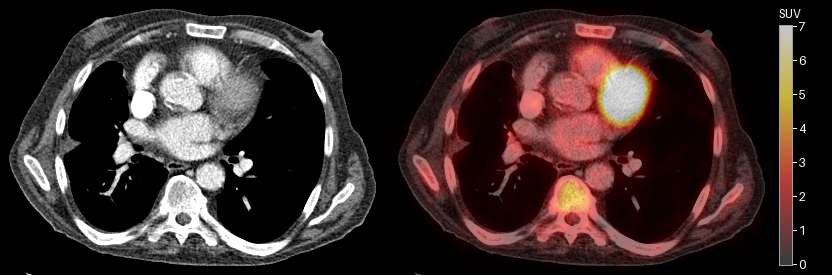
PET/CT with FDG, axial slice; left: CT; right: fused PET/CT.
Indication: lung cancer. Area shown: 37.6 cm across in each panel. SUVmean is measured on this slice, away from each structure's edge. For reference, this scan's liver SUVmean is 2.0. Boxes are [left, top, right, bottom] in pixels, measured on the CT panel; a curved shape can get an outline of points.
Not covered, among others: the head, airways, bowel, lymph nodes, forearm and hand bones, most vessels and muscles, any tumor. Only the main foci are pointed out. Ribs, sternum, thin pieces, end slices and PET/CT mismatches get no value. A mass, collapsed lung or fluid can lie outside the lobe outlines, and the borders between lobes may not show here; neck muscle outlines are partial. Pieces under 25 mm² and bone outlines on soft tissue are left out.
Chest.
Anatomy and uptake:
- Left lower lobe: [216, 138, 323, 242]; SUVmean 0.4, well below the liver
- Right lower lobe: [65, 143, 167, 230]; SUVmean 0.4, well below the liver
- Right middle lobe: [70, 86, 127, 146]; SUVmean 0.4, well below the liver
- Left upper lobe: [225, 60, 324, 153]; SUVmean 0.3, well below the liver
- Right upper lobe: [70, 61, 124, 126]; SUVmean 0.4, well below the liver
- Myocardium: [210, 70, 259, 120]; above SUV 7, the top of the scale
- Left atrium: [156, 115, 213, 154]; SUVmean 1.9, similar to the liver
- Right atrium: [133, 61, 155, 102]; SUVmean 1.5, below the liver
- Right ventricle: [177, 44, 233, 85]; SUVmean 2.5, above the liver
- Aorta: [159, 77, 201, 109] and [196, 163, 224, 190]; SUVmean 1.8, similar to the liver
- Pulmonary artery: [243, 161, 249, 166]
- Left deep back muscles: [187, 237, 224, 254]; SUVmean 0.6
- Right deep back muscles: [139, 235, 176, 253]; SUVmean 0.7
- Left scapula: outline 348,184 353,186 351,193 344,200 337,203 321,220 310,223 329,209 334,197
- Right scapula: [24, 155, 49, 189]; SUVmean 2.0
- Sternum: [186, 23, 226, 38]
- Vertebrae (parts of two levels): [148, 175, 216, 245] and [176, 234, 187, 242]; SUVmean 3.8
- Right ribs: [125, 35, 138, 43] and [74, 66, 90, 89] and [56, 110, 64, 134] and [56, 158, 65, 193] and outline 157,212 161,218 144,231 132,239 115,243 94,242 77,223 77,220 81,221 100,234 121,234 149,222
- Left ribs: [271, 41, 293, 56] and [311, 75, 324, 102] and [325, 129, 332, 156] and [304, 186, 319, 220] and outline 206,213 240,240 253,244 286,243 267,254 248,253 227,243 203,218